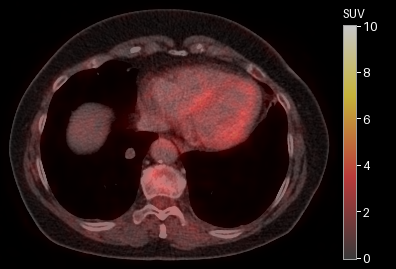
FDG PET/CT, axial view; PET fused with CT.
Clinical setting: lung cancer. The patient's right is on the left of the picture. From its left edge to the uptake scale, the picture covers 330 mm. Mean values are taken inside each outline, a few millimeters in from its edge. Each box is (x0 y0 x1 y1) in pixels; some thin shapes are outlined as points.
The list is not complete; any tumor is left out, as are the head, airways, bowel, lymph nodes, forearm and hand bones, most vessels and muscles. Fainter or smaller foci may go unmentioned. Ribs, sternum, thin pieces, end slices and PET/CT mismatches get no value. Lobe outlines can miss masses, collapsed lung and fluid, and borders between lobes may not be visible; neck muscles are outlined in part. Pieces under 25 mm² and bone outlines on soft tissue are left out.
Level of the lung bases and upper abdomen.
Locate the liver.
At (70 105 106 149).
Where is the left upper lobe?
At (268 103 284 116).
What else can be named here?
Myocardium: outline 236,76 249,77 260,86 263,93 260,115 246,138 227,149 210,149 188,127 187,110 213,86; SUVmean 2.8
Right ventricle: (159 65 235 112); SUVmean 1.6
Left ribs: (247 65 264 78) and (278 94 289 112) and (287 134 292 156) and (273 177 287 206) and (210 230 240 238)
Vertebrae (parts of two levels): (141 168 184 199) and (133 203 186 224) and (159 223 166 236); SUVmean 1.8
Left deep back muscles: (167 220 207 246); SUVmean 1.3
Inferior vena cava: (138 116 166 130)
Right atrium: (138 82 183 129); SUVmean 1.6
Right ribs: (90 59 98 67) and (53 77 66 90) and (39 114 46 132) and (38 159 47 190) and (82 222 115 230)
Aorta: (151 137 177 162); SUVmean 1.6
Left ventricle: (195 83 255 138); SUVmean 2.2
Left lower lobe: (182 116 287 226); SUVmean 0.3
Right deep back muscles: (111 219 157 242); SUVmean 0.9
Right lower lobe: (41 90 147 218); SUVmean 0.3
Right middle lobe: (58 60 135 102); SUVmean 0.3